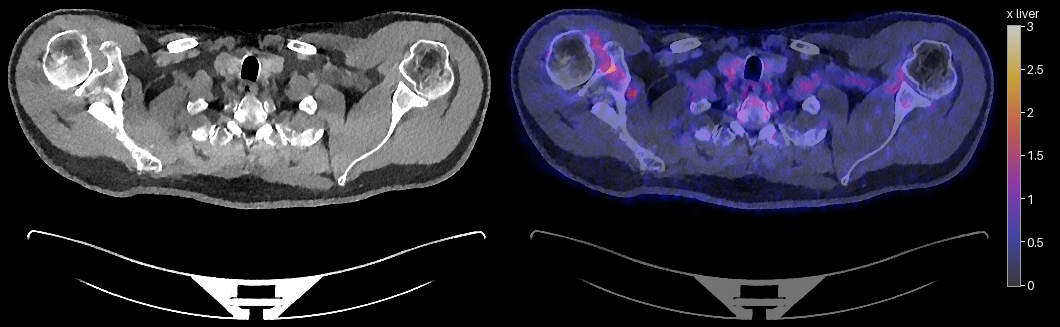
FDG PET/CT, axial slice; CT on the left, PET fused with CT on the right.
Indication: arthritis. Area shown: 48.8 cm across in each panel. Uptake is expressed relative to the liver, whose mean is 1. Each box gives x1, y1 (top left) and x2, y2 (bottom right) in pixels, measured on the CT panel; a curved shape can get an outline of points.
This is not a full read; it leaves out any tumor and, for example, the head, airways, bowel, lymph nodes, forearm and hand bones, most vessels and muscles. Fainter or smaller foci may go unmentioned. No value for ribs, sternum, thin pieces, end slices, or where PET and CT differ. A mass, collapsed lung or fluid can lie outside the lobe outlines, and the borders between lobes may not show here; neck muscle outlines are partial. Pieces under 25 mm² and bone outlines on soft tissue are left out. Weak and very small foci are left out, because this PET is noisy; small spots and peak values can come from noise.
Level of the thoracic inlet.
| Structure | Location | Uptake |
|---|---|---|
| left upper lobe | x1=299 y1=122 x2=304 y2=129 | - |
| left thyroid lobe | x1=250 y1=52 x2=272 y2=77 | - |
| right thyroid lobe | x1=227 y1=52 x2=249 y2=72 | - |
| left deep back muscles | x1=252 y1=143 x2=285 y2=173 | mean uptake 0.4 times the liver's |
| right deep back muscles | x1=209 y1=142 x2=242 y2=170 | mean uptake 0.4 times the liver's |
| left clavicle | x1=285 y1=39 x2=314 y2=54 | - |
| right clavicle | x1=170 y1=36 x2=203 y2=51 | - |
| left humerus | x1=401 y1=39 x2=452 y2=98 | mean uptake 0.2 times the liver's |
| right humerus | x1=43 y1=30 x2=92 y2=89 | mean uptake 0.2 times the liver's |
| left scapula | outline 401,81 407,82 429,101 405,112 384,146 358,161 341,184 351,164 380,147 387,138 393,123 394,95 | mean uptake 0.7 times the liver's |
| right scapula | outline 106,41 119,47 122,62 123,80 117,117 123,135 158,162 160,167 157,170 141,169 113,131 90,112 90,99 85,95 73,95 73,90 86,80 92,68 103,70 109,66 109,56 101,48 | mean uptake 0.5 times the liver's |
| vertebrae (parts of two levels) | x1=233 y1=98 x2=268 y2=121 and outline 229,124 237,125 245,141 251,141 266,125 281,138 283,146 256,144 249,151 248,172 245,173 245,153 237,140 223,144 210,141 | mean uptake 0.7 times the liver's |
| right ribs | x1=187 y1=100 x2=206 y2=112 and x1=226 y1=101 x2=236 y2=110 and x1=192 y1=126 x2=217 y2=139 | - |
| left ribs | x1=299 y1=96 x2=316 y2=113 and x1=264 y1=101 x2=274 y2=111 and x1=272 y1=122 x2=322 y2=145 | - |